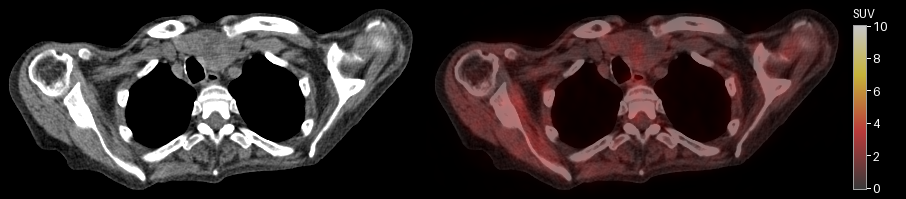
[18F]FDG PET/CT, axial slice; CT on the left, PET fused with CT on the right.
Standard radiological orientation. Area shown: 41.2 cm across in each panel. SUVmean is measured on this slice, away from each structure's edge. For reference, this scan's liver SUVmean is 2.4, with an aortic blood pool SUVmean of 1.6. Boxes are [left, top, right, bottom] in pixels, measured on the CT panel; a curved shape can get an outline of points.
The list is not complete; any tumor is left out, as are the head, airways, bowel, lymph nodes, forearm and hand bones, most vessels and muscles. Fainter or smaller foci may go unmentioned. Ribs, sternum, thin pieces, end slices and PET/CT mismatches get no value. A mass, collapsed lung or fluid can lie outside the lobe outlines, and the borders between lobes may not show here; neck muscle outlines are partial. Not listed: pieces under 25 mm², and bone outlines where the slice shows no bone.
The slice passes through the thoracic inlet.
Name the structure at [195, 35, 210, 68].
Left thyroid lobe.
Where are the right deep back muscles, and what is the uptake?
At [183, 142, 213, 167]; SUVmean about 1.0.
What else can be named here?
Right scapula: outline 77,83 110,154 122,157 123,162 131,162 141,171 142,178 109,159 92,129 77,125 64,103 65,95 and [79, 49, 89, 57]; SUVmean about 1.6
Right clavicle: [148, 21, 184, 37]; SUVmean about 1.1
Left deep back muscles: [220, 142, 248, 162]; SUVmean about 1.0
Left lower lobe: [264, 135, 288, 139]
Right humerus: [29, 49, 72, 96]; SUVmean about 0.8
Left ribs: [266, 52, 286, 67] and [300, 79, 308, 96] and [230, 100, 237, 111] and [301, 120, 311, 134] and outline 241,129 259,135 275,145 290,148 291,151 283,155 274,155 251,142
Right thyroid lobe: [178, 36, 194, 53]
Right ribs: [138, 60, 157, 78] and [118, 91, 128, 107] and [192, 101, 200, 114] and [120, 126, 131, 141] and outline 184,135 187,137 182,145 169,151 162,158 151,161 144,158 147,154 157,151 172,140
Left humerus: [367, 32, 389, 53]
Left clavicle: [225, 17, 298, 36]; SUVmean about 0.9
Vertebrae (parts of three levels): [198, 85, 231, 101] and [203, 102, 229, 119] and [198, 123, 213, 134] and [201, 123, 209, 130] and [223, 125, 233, 131] and [220, 129, 228, 133] and [230, 132, 249, 147] and [184, 134, 202, 148]; SUVmean about 1.4
Left scapula: outline 333,43 345,51 361,55 362,61 341,64 339,69 366,82 341,106 336,121 324,139 315,144 311,155 313,142 338,104 337,91 330,85 333,81 327,62 327,49 and [367, 21, 388, 37]; SUVmean about 1.3
Right upper lobe: [127, 65, 194, 145]; SUVmean about 0.3, well below the liver
Left upper lobe: [229, 57, 302, 136]; SUVmean about 0.4, well below the liver